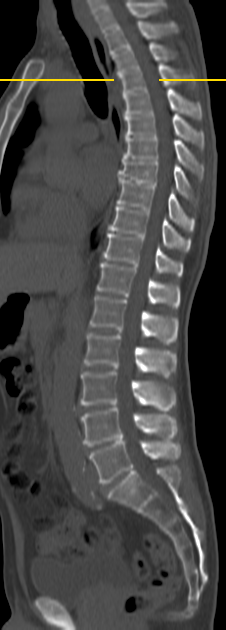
Sagittal CT along the spine; the yellow line, broken over the vertebra, marks the level of the next picture.
The slice is at T4.
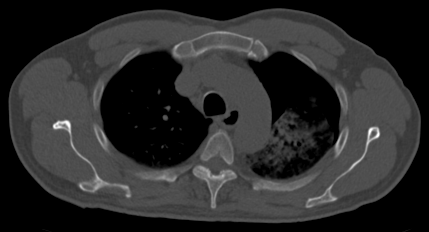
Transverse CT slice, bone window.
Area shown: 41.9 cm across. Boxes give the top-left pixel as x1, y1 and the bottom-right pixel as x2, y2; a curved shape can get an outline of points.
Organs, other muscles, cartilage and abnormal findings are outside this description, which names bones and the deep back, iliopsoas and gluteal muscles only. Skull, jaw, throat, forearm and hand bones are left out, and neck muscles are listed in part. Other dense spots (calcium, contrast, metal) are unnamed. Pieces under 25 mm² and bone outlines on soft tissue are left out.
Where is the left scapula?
Outline 372,126 378,128 379,136 369,143 362,159 335,182 331,190 337,198 307,207 305,202 309,197 322,194 362,155 367,131.
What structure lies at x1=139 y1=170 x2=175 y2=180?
Right 5th rib.
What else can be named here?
Left deep back muscles: x1=221 y1=183 x2=253 y2=203
Left 2nd rib: x1=293 y1=52 x2=317 y2=71
Right scapula: outline 65,119 71,124 75,148 104,180 128,185 129,196 117,186 102,186 92,192 78,186 80,181 90,179 93,171 72,148 68,133 53,128 56,121
Right 3rd rib: x1=93 y1=81 x2=103 y2=109
Left 5th rib: x1=254 y1=176 x2=313 y2=189
Left 3rd rib: x1=336 y1=86 x2=347 y2=114
Right 2nd rib: x1=119 y1=49 x2=139 y2=68
Sternum: x1=191 y1=31 x2=253 y2=56
Right 4th rib: x1=94 y1=126 x2=109 y2=152
T4 vertebra: x1=201 y1=130 x2=233 y2=163 and outline 194,167 207,169 213,175 220,175 227,170 236,175 221,184 216,192 213,208 207,181 194,175
Left 4th rib: x1=334 y1=129 x2=347 y2=157
Right deep back muscles: x1=176 y1=180 x2=207 y2=202